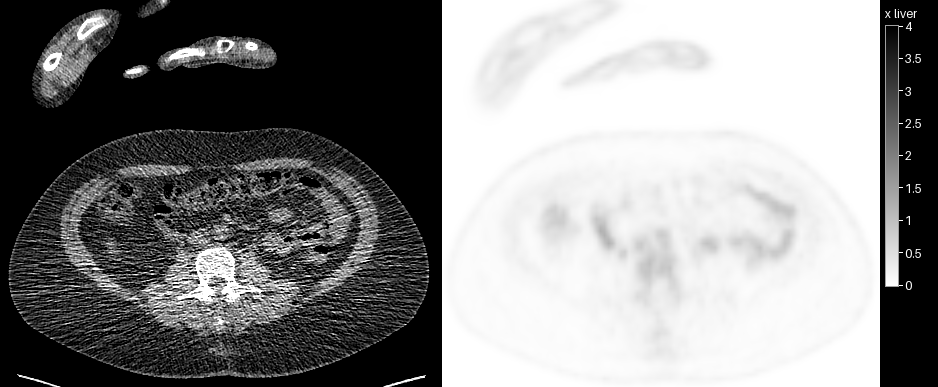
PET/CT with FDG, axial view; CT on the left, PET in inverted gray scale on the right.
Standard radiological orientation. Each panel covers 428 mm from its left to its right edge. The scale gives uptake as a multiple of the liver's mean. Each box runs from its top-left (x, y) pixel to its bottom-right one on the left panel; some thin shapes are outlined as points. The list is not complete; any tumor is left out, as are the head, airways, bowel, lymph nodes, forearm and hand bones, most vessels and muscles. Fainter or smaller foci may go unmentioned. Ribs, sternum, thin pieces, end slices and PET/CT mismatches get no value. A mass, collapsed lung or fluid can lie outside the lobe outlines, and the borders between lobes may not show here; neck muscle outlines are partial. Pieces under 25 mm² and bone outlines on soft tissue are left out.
Abdominal level.
Liver at (101, 230) to (123, 264). Aorta at (214, 225) to (228, 239). The inferior vena cava is at (188, 231) to (208, 245), mean uptake 0.6 times the liver's. Left deep back muscles, (226, 293) to (286, 330), mean uptake 0.2 times the liver's. The right deep back muscles are at (155, 300) to (214, 332), mean uptake 0.2 times the liver's. Left psoas (238, 251) to (266, 282): mean uptake 0.2 times the liver's. The right psoas is at (166, 253) to (194, 290), mean uptake 0.2 times the liver's. The vertebra is at outline (215, 248) (228, 251) (233, 257) (233, 278) (238, 285) (251, 286) (260, 292) (240, 293) (234, 301) (228, 292) (223, 292) (227, 280) (212, 275) (206, 285) (213, 292) (205, 299) (196, 296) (178, 299) (200, 285) (195, 264) (198, 254), mean uptake 0.8 times the liver's.